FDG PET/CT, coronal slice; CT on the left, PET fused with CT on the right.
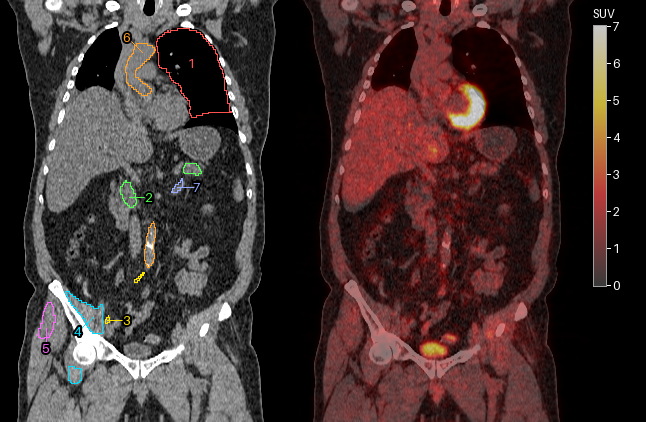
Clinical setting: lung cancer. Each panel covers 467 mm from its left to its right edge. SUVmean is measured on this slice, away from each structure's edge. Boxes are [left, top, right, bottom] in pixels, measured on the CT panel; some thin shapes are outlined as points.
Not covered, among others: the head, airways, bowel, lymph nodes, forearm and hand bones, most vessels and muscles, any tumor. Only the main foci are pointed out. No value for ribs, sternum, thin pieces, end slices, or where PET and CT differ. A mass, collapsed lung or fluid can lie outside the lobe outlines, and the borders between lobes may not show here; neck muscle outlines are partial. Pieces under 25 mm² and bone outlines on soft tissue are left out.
The plane lies in the middle of the trunk.
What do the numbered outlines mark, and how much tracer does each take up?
1: left upper lobe, SUVmean 0.4, well below the liver
2: pancreas, SUVmean 1.1, below the liver
3: right iliac or femoral artery
4: right iliopsoas, SUVmean 1.1
5: right gluteus medius, SUVmean 1.2
6: aorta, SUVmean 1.5, below the liver
7: left adrenal gland
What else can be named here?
Urinary bladder: [123, 343, 150, 359]; peak SUV 5.5 in this picture
Left kidney: [200, 203, 212, 217]
Liver: [45, 88, 152, 213] and [166, 131, 182, 138]; SUVmean 1.9
Left lower lobe: [185, 113, 237, 132]; SUVmean 0.2, well below the liver
Right middle lobe: [75, 77, 113, 91]; SUVmean 0.6, well below the liver
Right upper lobe: [76, 28, 121, 80]; SUVmean 0.4, well below the liver
Spleen: [233, 178, 243, 200]
Stomach: [178, 128, 220, 160]; SUVmean 0.8, below the liver
Left thyroid lobe: [146, 13, 161, 29]; SUVmean 1.2, below the liver
Right thyroid lobe: [133, 11, 145, 29]; SUVmean 1.1, below the liver
Myocardium: outline 167,88 175,88 187,101 187,117 180,127 158,128 153,123 155,120 160,124 170,124 180,115 178,101 171,95 167,95; above SUV 7, the top of the scale
Left atrium: [146, 94, 165, 117]; SUVmean 1.9, similar to the liver
Right atrium: [124, 94, 142, 119]; SUVmean 1.3, below the liver
Left ventricle: [155, 96, 179, 123]; SUVmean 4.9, well above the liver
Left iliac artery: [175, 321, 180, 329]
Left external iliac or femoral vein: [171, 328, 177, 342]
Right iliac vein: [105, 323, 113, 337]
Inferior vena cava: [128, 214, 140, 258] and [131, 120, 145, 132]; SUVmean 1.2, below the liver
Portal and splenic vein: [120, 159, 131, 172] and [173, 163, 182, 173] and [103, 146, 107, 151] and [134, 174, 137, 179]
Pulmonary artery: [137, 62, 155, 78]; SUVmean 1.5, below the liver
Right gluteus minimus: [54, 296, 67, 342]; SUVmean 1.3
Left iliopsoas: [178, 298, 220, 374]; SUVmean 1.5
Left pubic bone: outline 178,343 182,343 183,347 180,353 169,361 161,361 142,378 140,368 142,360 152,358 162,351 173,349; SUVmean 1.1
Left ilium: [218, 302, 231, 320] and [199, 323, 208, 337]; SUVmean 1.5
Right ilium, acetabulum and pubic bone: outline 54,279 59,281 67,301 78,313 89,331 105,339 123,356 137,362 138,372 136,378 114,357 99,359 96,351 94,352 89,344 76,340 73,324 68,320 62,302 49,288 49,283; SUVmean 1.1
Left clavicle: [177, 4, 190, 16]; SUVmean 0.6
Right clavicle: [106, 0, 118, 10]; SUVmean 0.7
Right femur: [73, 341, 95, 365]; SUVmean 0.7
Right humerus: [46, 0, 60, 10]
Right ribs: [105, 23, 116, 27] and [87, 36, 94, 42] and [78, 54, 83, 61] and [71, 68, 77, 74] and [68, 81, 72, 87] and [63, 92, 67, 100] and [58, 111, 63, 123] and [49, 139, 53, 149] and [43, 165, 47, 173] and [40, 195, 42, 202]
Left ribs: [181, 23, 193, 27] and [205, 36, 210, 42] and [219, 56, 224, 67] and [225, 77, 229, 83] and [228, 92, 233, 100] and [232, 107, 237, 117] and [238, 131, 245, 142] and [246, 163, 250, 172] and [247, 189, 250, 196]